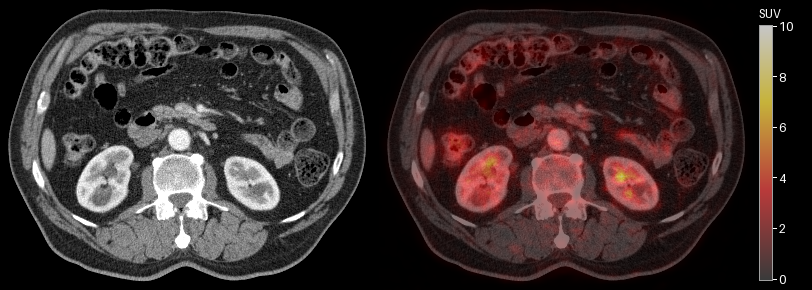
18F-FDG PET/CT, axial view; CT on the left, PET fused with CT on the right.
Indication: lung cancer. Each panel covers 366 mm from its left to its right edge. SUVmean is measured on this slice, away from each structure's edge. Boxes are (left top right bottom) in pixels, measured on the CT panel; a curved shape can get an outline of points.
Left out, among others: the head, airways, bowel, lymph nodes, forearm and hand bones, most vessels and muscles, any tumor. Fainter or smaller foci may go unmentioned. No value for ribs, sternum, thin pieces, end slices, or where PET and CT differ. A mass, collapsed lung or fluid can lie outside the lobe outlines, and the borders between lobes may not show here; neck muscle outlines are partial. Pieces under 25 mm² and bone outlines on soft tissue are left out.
Abdomen.
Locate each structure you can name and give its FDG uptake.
Left kidney (225 157 279 209): SUVmean about 3.2. Right kidney, (77 146 133 211), SUVmean about 3.1. Liver: (41 129 54 168). The pancreas is at (154 106 174 117). Aorta (168 129 190 149): SUVmean about 2.7. Inferior vena cava: (138 129 157 145). Left deep back muscles, (192 212 260 257), SUVmean about 0.7. The right deep back muscles are at (100 217 174 259), SUVmean about 0.6. Left psoas: (206 166 214 194). Right psoas at (141 169 153 199). Vertebrae (parts of two levels) (137 155 227 219) and (189 207 196 217) and (166 209 173 217) and (175 227 190 246): SUVmean about 2.0. Right ribs at (38 100 45 109) and (34 160 43 186) and (72 215 94 225). Left ribs: (334 152 342 171) and (283 210 304 220).
Increased uptake in or close to the left kidney lies at (236 167 256 182) and (246 190 253 197); highest among them: peak SUV 8.1 in this picture. Increased uptake in or close to the right kidney lies at (104 156 117 176); peak SUV 6.2 in this picture.